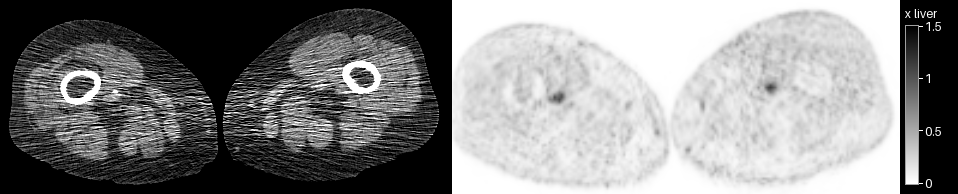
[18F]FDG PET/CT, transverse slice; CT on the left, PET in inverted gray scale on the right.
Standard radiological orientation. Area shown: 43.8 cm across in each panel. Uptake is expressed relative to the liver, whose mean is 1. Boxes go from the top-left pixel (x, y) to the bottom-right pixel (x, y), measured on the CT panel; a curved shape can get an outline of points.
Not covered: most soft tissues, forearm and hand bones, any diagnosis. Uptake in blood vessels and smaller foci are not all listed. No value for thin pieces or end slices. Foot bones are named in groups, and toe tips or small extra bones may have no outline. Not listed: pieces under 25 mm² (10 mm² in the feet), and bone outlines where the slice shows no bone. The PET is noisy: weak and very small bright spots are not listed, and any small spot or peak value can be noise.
Thighs.
| Structure | Location | Uptake |
|---|---|---|
| left femur | (342, 60) to (380, 94) | about 0.2 x liver |
| right femur | (60, 70) to (100, 104) | about 0.2 x liver |